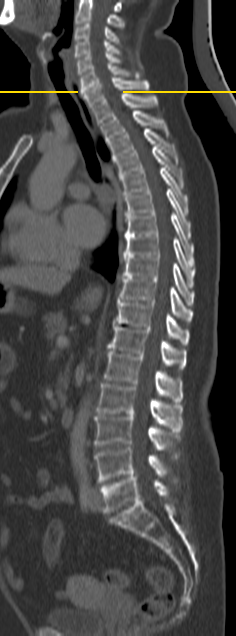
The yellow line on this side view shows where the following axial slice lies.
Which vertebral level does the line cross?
Level: C7.
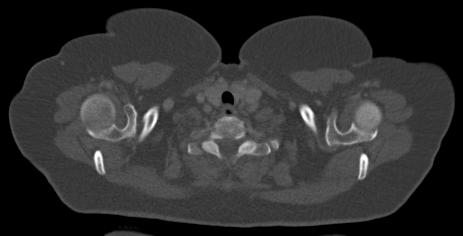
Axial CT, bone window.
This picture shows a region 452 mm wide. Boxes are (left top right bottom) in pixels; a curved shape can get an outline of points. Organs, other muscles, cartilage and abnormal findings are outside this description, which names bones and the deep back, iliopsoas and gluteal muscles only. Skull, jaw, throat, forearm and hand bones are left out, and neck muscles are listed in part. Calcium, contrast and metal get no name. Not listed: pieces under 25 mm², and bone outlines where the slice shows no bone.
Labeled structures:
Part of C6: (219 116 235 119)
C7: (190 119 246 158) and (237 145 252 156) and (254 131 261 136)
Part of T1: (242 140 270 155) and (188 143 199 153)
Left rib 1: (267 140 278 147)
Left clavicle: (300 104 316 133)
Right clavicle: (137 106 158 141)
Left humerus: (352 101 381 130)
Right humerus: (80 94 116 135)
Left scapula: (325 115 377 146) and (358 152 368 179)
Right scapula: (91 105 137 141) and (93 150 104 174)
Left paraspinal muscles: (236 157 266 187)
Right paraspinal muscles: (188 156 219 183)